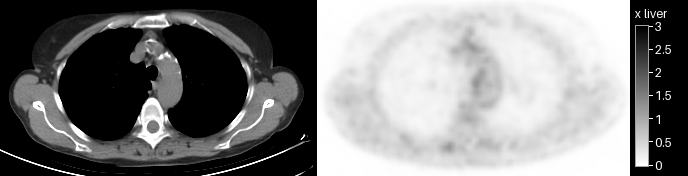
PET/CT with FDG, transverse slice; left: CT; right: PET, darker meaning more uptake.
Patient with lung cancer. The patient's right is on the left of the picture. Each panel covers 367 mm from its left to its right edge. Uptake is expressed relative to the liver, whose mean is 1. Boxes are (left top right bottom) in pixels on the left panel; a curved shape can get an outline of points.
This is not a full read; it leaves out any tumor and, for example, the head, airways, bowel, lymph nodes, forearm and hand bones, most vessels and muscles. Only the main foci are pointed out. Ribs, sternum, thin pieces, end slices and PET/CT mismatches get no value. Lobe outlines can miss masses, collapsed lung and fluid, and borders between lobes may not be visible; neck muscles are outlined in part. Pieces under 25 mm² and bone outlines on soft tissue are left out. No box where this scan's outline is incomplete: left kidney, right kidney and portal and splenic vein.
Chest.
| Structure | Location | Uptake |
|---|---|---|
| lower lobe of the left lung | (168 104 239 136) | about 0.2 x liver |
| upper lobe of the left lung | (165 26 247 106) | about 0.2 x liver |
| upper lobe of the right lung | (60 29 150 139) | about 0.2 x liver |
| aorta | (157 57 182 107) and (151 43 159 51) | about 0.7 x liver |
| left paraspinal muscles | (157 139 183 154) | about 0.7 x liver |
| right paraspinal muscles | (124 140 150 156) | about 0.8 x liver |
| left scapula | outline 268,99 272,100 272,104 263,110 260,119 255,124 237,132 230,139 227,147 218,146 227,141 238,130 246,128 254,123 261,115 263,104 | - |
| right scapula | outline 37,101 43,105 46,117 53,127 65,132 78,143 87,146 89,150 76,149 75,143 69,136 52,128 48,124 44,113 34,107 33,103 | - |
| sternum | (134 15 168 27) | - |
| vertebrae (parts of two levels) | (144 99 160 108) and (132 107 174 147) | - |
| right ribs | (57 63 64 78) and (55 94 63 112) and (70 124 88 140) | - |
| left ribs | (198 25 211 32) and (242 61 249 76) and (247 87 252 101) and (227 111 244 131) | - |